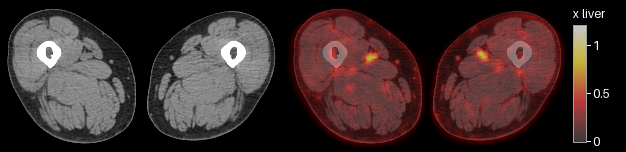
[18F]FDG PET/CT, axial view; left: CT; right: fused PET/CT.
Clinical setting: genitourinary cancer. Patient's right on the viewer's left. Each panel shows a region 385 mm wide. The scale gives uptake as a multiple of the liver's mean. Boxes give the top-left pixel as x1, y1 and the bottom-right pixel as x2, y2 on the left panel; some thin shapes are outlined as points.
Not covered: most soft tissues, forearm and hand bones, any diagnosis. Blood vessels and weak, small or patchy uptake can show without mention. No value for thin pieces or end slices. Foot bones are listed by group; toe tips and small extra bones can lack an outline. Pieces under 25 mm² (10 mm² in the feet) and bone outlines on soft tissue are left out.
The slice passes through the thighs.
On this slice:
- Left femur: x1=221 y1=40 x2=245 y2=67; about 0.2 x liver
- Right femur: x1=37 y1=40 x2=61 y2=67; about 0.2 x liver